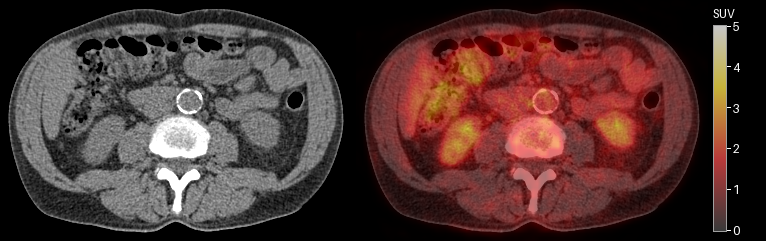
[18F]FDG PET/CT, axial slice; CT on the left, PET fused with CT on the right.
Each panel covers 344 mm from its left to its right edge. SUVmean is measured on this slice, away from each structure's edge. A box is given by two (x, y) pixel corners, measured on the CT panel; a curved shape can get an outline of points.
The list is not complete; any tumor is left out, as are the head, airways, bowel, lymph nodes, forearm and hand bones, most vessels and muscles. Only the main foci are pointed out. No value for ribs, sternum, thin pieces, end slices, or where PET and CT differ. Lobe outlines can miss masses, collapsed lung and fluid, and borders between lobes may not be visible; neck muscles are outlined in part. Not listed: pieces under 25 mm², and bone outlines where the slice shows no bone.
Abdomen.
| Structure | Location | Uptake |
|---|---|---|
| left kidney | (241, 111)-(279, 146) | SUVmean 2.7 |
| right kidney | (84, 116)-(124, 160) | SUVmean 2.7 |
| liver | (41, 48)-(77, 138) | SUVmean 1.7 |
| aorta | (177, 88)-(202, 112) | SUVmean 2.0 |
| inferior vena cava | (143, 99)-(170, 117) | SUVmean 1.8 |
| left deep back muscles | (186, 176)-(250, 218) | SUVmean 0.8 |
| right deep back muscles | (103, 176)-(168, 220) | SUVmean 0.9 |
| left psoas | (211, 124)-(236, 163) | SUVmean 0.8 |
| right psoas | (118, 124)-(148, 161) | SUVmean 1.1 |
| vertebra | (151, 119)-(208, 157) and outline (161, 168) (171, 171) (178, 181) (191, 170) (199, 173) (199, 177) (188, 181) (180, 190) (179, 210) (174, 209) (174, 188) (167, 178) (158, 178) | - |